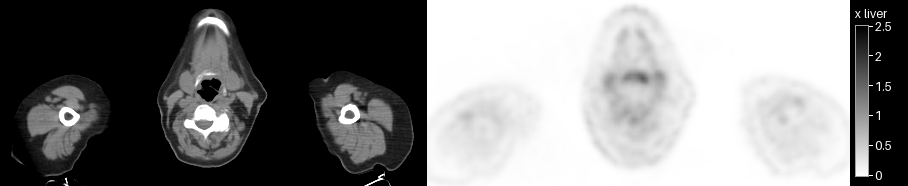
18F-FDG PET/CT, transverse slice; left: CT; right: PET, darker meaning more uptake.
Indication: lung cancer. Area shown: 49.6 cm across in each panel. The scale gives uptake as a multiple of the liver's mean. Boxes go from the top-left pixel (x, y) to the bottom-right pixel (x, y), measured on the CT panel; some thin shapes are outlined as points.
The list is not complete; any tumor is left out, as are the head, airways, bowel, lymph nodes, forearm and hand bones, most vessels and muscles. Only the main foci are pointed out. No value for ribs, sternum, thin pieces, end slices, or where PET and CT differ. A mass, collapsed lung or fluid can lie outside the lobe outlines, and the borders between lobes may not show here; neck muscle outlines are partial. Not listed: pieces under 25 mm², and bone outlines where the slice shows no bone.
Middle of the neck.
On this slice:
Left humerus: (340, 104) to (359, 123); about 0.4 x liver
Right humerus: (59, 107) to (78, 125); about 0.4 x liver
Cervical vertebrae (parts of two levels): (195, 105) to (213, 118) and outline (213, 113) (216, 118) (224, 114) (227, 118) (227, 126) (211, 131) (205, 138) (200, 131) (186, 127) (184, 124) (185, 120) (192, 121) (196, 115) (199, 118) (194, 119) (193, 122) (204, 131) (212, 126) (214, 121) (208, 118)
A focus of increased uptake lies in the middle of the neck, left of the midline, in front of the spine, at (211, 75) to (218, 80); up to 1.6 x liver.